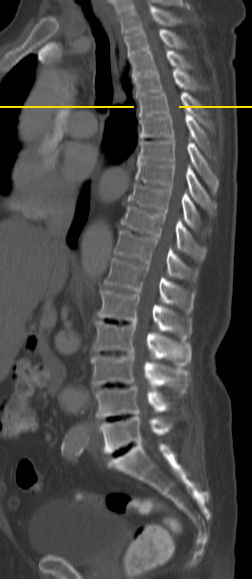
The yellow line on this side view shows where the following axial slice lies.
The line runs through the body of T5.
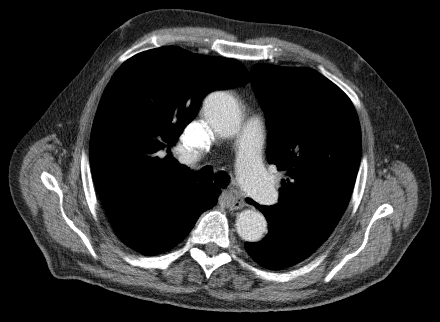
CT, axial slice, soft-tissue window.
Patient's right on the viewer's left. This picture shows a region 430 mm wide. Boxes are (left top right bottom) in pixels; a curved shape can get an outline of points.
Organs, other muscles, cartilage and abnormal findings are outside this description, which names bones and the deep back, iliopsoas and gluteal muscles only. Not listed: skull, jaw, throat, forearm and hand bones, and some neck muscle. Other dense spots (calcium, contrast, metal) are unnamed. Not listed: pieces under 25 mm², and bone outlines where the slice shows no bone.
[{"structure": "T5 vertebra", "location": "(193 212 228 247) and outline 192,249 198,254 205,254 206,258 216,258 221,254 226,254 231,259 218,265 207,276 203,266 190,254"}, {"structure": "part of T6", "location": "(193 249 203 254)"}, {"structure": "sternum", "location": "(215 40 266 59)"}, {"structure": "left scapula", "location": "outline 384,204 390,205 392,211 372,223 362,249 326,280 345,256 360,247 373,215"}, {"structure": "right scapula", "location": "outline 44,172 55,179 62,193 63,212 86,237 93,253 65,220 58,194 48,188 41,179"}, {"structure": "left deep back muscles", "location": "(213 266 251 291)"}, {"structure": "right deep back muscles", "location": "(167 261 202 285)"}, {"structure": "right ribs", "location": "(120 44 149 60) and (81 154 95 219) and outline 191,238 192,243 188,249 165,267 146,267 132,264 129,260 162,257 182,249"}, {"structure": "left ribs", "location": "(321 69 359 107) and (352 158 366 213) and outline 315,261 319,262 314,267 286,280 265,278 243,264 262,272 280,275 299,271"}]